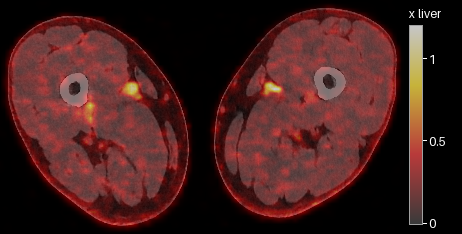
[18F]FDG PET/CT, transverse slice; fused image.
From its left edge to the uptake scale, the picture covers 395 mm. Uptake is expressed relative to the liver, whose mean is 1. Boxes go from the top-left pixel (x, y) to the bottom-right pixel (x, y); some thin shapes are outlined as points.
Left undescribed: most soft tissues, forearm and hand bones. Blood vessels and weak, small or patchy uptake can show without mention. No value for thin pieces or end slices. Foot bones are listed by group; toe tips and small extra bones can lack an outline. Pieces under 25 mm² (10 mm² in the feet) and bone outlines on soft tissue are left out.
Thighs.
[{"structure": "left femur", "location": "(314, 65) to (346, 99)", "uptake": "about 0.1 x liver"}, {"structure": "right femur", "location": "(59, 71) to (88, 105)", "uptake": "about 0.1 x liver"}]